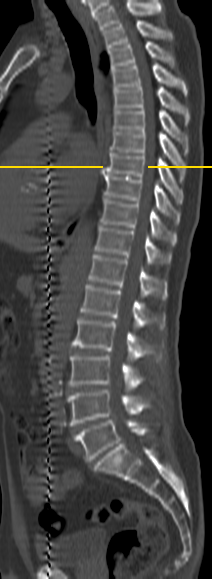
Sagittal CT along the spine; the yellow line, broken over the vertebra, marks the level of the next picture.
The slice is at T8.
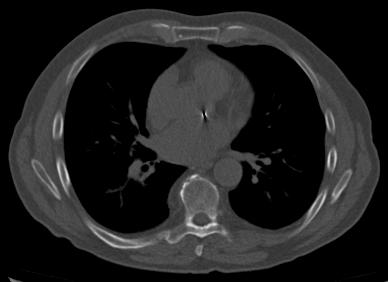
Transverse CT slice, bone window.
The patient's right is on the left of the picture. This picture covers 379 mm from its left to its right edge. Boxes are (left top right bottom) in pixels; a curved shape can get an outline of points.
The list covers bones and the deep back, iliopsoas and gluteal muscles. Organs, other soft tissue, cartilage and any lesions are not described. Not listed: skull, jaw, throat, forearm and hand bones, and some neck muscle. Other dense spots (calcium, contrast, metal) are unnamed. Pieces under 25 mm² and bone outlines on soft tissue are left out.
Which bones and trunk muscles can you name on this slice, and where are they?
| Structure | Location |
|---|---|
| part of T7 | (195 244 202 255) |
| T8 vertebra | (166 174 231 243) |
| sternum | (172 26 219 41) |
| left scapula | (330 169 351 202) |
| right scapula | outline 33,159 42,165 56,187 60,198 56,197 39,178 31,163 |
| left deep back muscles | (206 237 251 256) |
| right deep back muscles | (155 237 194 258) |
| right ribs | (66 48 92 84) and (53 113 62 139) and (56 159 69 196) and outline 87,222 123,239 146,238 165,229 170,230 164,239 154,244 137,248 116,247 96,235 |
| left ribs | (294 56 319 87) and (326 111 334 133) and (327 148 336 172) and (290 190 325 235) |